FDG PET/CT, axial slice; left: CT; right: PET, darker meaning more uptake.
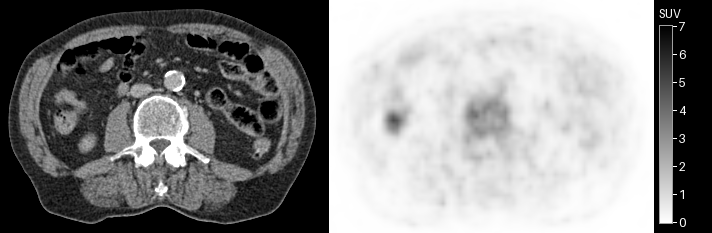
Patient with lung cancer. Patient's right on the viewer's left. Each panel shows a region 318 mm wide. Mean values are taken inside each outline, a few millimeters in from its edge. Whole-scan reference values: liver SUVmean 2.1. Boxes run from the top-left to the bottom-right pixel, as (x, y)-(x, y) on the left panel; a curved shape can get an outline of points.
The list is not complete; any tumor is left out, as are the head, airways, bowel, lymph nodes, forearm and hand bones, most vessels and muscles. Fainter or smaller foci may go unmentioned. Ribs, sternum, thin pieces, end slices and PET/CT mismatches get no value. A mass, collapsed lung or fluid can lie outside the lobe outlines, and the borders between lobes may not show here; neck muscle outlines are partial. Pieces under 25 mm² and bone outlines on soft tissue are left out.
The slice passes through the abdomen.
On this slice:
Right kidney: (80, 136)-(95, 151)
Aorta: (163, 71)-(184, 90); mean SUV 1.2, below the liver
IVC: (131, 83)-(151, 96)
Left paraspinal muscles: (169, 163)-(230, 207); mean SUV 0.6
Right paraspinal muscles: (86, 162)-(155, 204); mean SUV 0.8
Left psoas muscle: (188, 105)-(213, 150); mean SUV 0.8
Right psoas muscle: (105, 103)-(130, 148); mean SUV 0.8
Vertebrae (parts of two levels): (110, 96)-(208, 166) and (144, 154)-(152, 164) and (166, 154)-(176, 164) and (155, 184)-(166, 193); mean SUV 2.5